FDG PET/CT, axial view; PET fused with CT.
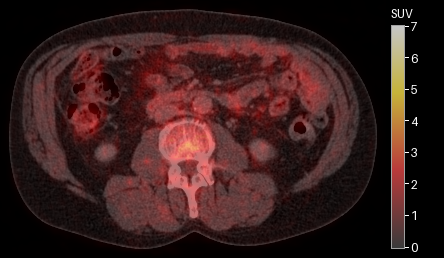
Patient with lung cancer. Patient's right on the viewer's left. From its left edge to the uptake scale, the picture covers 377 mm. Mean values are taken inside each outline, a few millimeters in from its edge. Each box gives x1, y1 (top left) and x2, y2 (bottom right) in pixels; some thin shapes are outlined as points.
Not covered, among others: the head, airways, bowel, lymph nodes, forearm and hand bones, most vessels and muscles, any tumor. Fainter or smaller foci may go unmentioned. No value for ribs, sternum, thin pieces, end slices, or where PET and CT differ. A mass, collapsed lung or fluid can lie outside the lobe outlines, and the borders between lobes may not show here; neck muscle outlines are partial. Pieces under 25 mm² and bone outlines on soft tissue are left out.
Abdominal level.
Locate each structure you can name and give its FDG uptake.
| Structure | Location | Uptake |
|---|---|---|
| left kidney | x1=250 y1=140 x2=273 y2=160 | - |
| right kidney | x1=94 y1=144 x2=116 y2=160 | - |
| aorta | x1=193 y1=96 x2=212 y2=112 | SUVmean 1.6 |
| inferior vena cava | x1=153 y1=104 x2=178 y2=120 | SUVmean 1.4 |
| left deep back muscles | x1=200 y1=180 x2=267 y2=226 | SUVmean 0.8 |
| right deep back muscles | x1=113 y1=187 x2=184 y2=229 | SUVmean 0.9 |
| left psoas | x1=213 y1=126 x2=247 y2=168 | SUVmean 0.8 |
| right psoas | x1=133 y1=130 x2=159 y2=177 | SUVmean 0.9 |
| vertebrae (parts of two levels) | x1=159 y1=121 x2=216 y2=188 and outline 197,173 201,175 206,185 197,186 193,190 196,216 191,217 187,192 176,185 176,180 177,176 184,176 187,189 193,189 193,176 | SUVmean 2.4 |